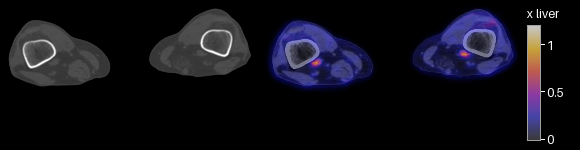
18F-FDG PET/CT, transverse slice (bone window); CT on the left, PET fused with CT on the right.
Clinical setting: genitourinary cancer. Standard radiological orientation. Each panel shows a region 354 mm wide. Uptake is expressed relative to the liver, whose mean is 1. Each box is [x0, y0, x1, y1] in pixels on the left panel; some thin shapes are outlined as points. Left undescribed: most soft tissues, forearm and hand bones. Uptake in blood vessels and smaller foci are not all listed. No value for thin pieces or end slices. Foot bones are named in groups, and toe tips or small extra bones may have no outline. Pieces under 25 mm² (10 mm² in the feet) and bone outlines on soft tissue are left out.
Thigh level.
Left femur, [200, 29, 232, 56], mean uptake 0.1 times the liver's. Right femur [22, 39, 56, 68]: mean uptake 0.1 times the liver's.